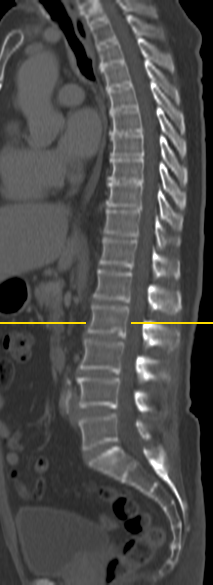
The yellow line on this side view shows where the following axial slice lies.
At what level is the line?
The line crosses the L2 vertebral body.
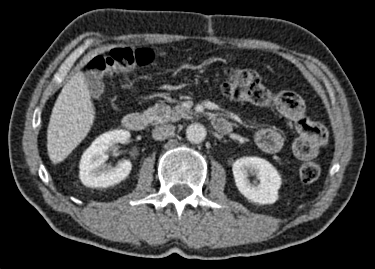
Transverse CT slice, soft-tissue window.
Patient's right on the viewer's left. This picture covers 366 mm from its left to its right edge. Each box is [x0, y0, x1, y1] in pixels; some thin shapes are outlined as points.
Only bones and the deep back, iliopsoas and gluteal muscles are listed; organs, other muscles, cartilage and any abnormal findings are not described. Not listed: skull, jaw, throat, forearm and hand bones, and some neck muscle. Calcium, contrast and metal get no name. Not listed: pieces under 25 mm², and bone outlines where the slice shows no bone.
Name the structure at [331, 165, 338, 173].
Left rib.
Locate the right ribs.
At [33, 108, 39, 125] and [39, 165, 47, 181] and [71, 197, 81, 202].
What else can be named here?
Left deep back muscles: [183, 209, 272, 245]
Right psoas: [139, 157, 152, 190]
L2 vertebra: outline 176,148 190,148 201,154 206,162 201,194 218,207 185,202 179,215 172,201 161,207 152,202 130,204 160,190 160,159 165,152
Left psoas: [208, 162, 224, 196]
Right deep back muscles: [85, 206, 173, 242]